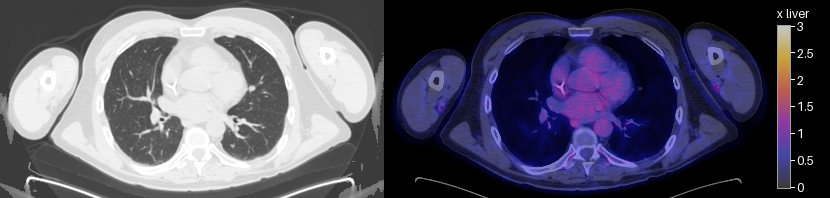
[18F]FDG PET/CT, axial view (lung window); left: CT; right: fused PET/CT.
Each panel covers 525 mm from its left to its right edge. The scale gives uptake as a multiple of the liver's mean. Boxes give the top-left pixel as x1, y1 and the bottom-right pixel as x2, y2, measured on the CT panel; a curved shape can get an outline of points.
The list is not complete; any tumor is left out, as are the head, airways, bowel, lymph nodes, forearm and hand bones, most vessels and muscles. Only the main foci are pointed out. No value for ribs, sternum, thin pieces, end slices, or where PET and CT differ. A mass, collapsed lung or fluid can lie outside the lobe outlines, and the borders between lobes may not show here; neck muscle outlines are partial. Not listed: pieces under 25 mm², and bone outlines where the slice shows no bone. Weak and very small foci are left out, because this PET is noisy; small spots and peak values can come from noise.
Chest.
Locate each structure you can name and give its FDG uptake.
[{"structure": "left lower lobe", "location": "x1=220 y1=110 x2=284 y2=160", "uptake": "mean uptake 0.3 times the liver's"}, {"structure": "right lower lobe", "location": "x1=108 y1=115 x2=183 y2=166", "uptake": "mean uptake 0.3 times the liver's"}, {"structure": "right middle lobe", "location": "x1=104 y1=40 x2=176 y2=119", "uptake": "mean uptake 0.2 times the liver's"}, {"structure": "left upper lobe", "location": "x1=214 y1=36 x2=287 y2=114", "uptake": "mean uptake 0.2 times the liver's"}, {"structure": "right upper lobe", "location": "x1=126 y1=37 x2=174 y2=51"}, {"structure": "myocardium", "location": "x1=210 y1=64 x2=244 y2=100", "uptake": "mean uptake 0.8 times the liver's"}, {"structure": "left atrium", "location": "x1=175 y1=92 x2=217 y2=120", "uptake": "mean uptake 1.0 times the liver's"}, {"structure": "right atrium", "location": "x1=161 y1=58 x2=180 y2=89", "uptake": "mean uptake 0.9 times the liver's"}, {"structure": "right ventricle", "location": "x1=183 y1=45 x2=225 y2=72", "uptake": "mean uptake 0.9 times the liver's"}, {"structure": "aorta", "location": "x1=180 y1=69 x2=205 y2=90 and x1=206 y1=119 x2=224 y2=136", "uptake": "mean uptake 1.0 times the liver's"}, {"structure": "left deep back muscles", "location": "x1=203 y1=164 x2=232 y2=177", "uptake": "mean uptake 0.4 times the liver's"}, {"structure": "right deep back muscles", "location": "x1=166 y1=165 x2=195 y2=179", "uptake": "mean uptake 0.4 times the liver's"}, {"structure": "left humerus", "location": "x1=320 y1=47 x2=335 y2=64", "uptake": "mean uptake 0.3 times the liver's"}, {"structure": "right humerus", "location": "x1=41 y1=71 x2=55 y2=90", "uptake": "mean uptake 0.2 times the liver's"}, {"structure": "sternum", "location": "x1=180 y1=27 x2=204 y2=35"}, {"structure": "vertebrae (parts of two levels)", "location": "x1=177 y1=146 x2=196 y2=167 and x1=203 y1=146 x2=210 y2=157 and x1=195 y1=161 x2=205 y2=174"}, {"structure": "right ribs", "location": "x1=117 y1=40 x2=132 y2=53 and x1=102 y1=69 x2=108 y2=83 and x1=97 y1=96 x2=103 y2=112 and x1=104 y1=126 x2=113 y2=147 and outline 183,145 186,149 185,154 169,169 143,174 133,166 149,168 162,165 172,159"}, {"structure": "left ribs", "location": "x1=254 y1=39 x2=275 y2=55 and x1=285 y1=77 x2=290 y2=88 and x1=288 y1=107 x2=294 y2=122 and x1=269 y1=135 x2=287 y2=159 and outline 212,144 225,156 245,163 248,166 242,167 222,162 211,151 210,147"}]